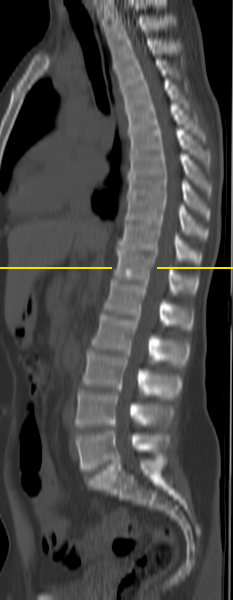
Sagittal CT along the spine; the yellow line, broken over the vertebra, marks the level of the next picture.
The slice is at T12.
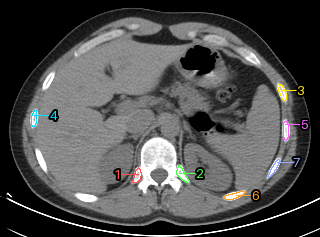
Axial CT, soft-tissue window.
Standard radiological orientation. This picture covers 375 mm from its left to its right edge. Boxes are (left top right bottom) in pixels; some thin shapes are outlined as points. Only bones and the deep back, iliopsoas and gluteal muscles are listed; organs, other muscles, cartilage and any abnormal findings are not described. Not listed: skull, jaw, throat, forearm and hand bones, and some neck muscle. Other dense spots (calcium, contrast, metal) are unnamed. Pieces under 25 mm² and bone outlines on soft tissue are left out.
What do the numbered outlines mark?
1: right 12th rib
2: left 12th rib
3: left 8th rib
4: right 9th rib
5: left 9th rib
6: left 11th rib
7: left 10th rib
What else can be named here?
T12 vertebra: (138 138 180 192)
Left 7th rib: (247 54 258 63)
Right 8th rib: (42 72 53 89)
Right 10th rib: (36 150 45 171)
Right 11th rib: (75 193 96 201)
Left deep back muscles: (164 189 216 215)
Right deep back muscles: (103 189 154 214)